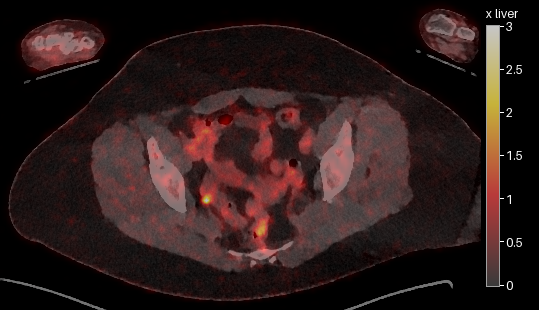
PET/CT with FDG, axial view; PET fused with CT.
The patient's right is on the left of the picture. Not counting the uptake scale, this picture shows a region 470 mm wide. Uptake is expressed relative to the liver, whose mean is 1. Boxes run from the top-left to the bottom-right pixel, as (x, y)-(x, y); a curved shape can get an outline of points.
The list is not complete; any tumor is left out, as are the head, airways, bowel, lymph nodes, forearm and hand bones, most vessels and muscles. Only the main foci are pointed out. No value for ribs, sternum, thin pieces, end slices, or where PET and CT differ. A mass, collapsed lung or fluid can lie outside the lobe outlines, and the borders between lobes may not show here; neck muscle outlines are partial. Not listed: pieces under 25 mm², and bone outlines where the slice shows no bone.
Pelvic level.
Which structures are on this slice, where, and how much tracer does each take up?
On this slice:
Left external iliac artery: (306, 128)-(314, 135)
Right external iliac artery: (184, 139)-(194, 147)
Left external iliac vein: (300, 134)-(311, 152)
Right external iliac vein: (190, 147)-(202, 160)
Left gluteus maximus: outline (401, 174) (405, 176) (408, 195) (396, 209) (349, 233) (313, 257) (297, 263) (289, 263) (284, 258) (309, 231) (325, 224) (343, 208) (360, 204) (379, 193); mean uptake 0.2 times the liver's
Right gluteus maximus: outline (101, 194) (138, 216) (196, 234) (236, 259) (237, 266) (224, 269) (133, 237) (104, 213); mean uptake 0.2 times the liver's
Left gluteus medius: (355, 108)-(403, 200); mean uptake 0.2 times the liver's
Right gluteus medius: (93, 136)-(140, 209); mean uptake 0.2 times the liver's
Left gluteus minimus: (350, 119)-(368, 187); mean uptake 0.2 times the liver's
Right gluteus minimus: (126, 136)-(162, 203); mean uptake 0.2 times the liver's
Left iliopsoas: (310, 102)-(353, 153); mean uptake 0.2 times the liver's
Right iliopsoas: (141, 122)-(189, 169); mean uptake 0.2 times the liver's
Left ilium and acetabulum: (320, 121)-(353, 200); mean uptake 0.5 times the liver's
Right ilium: (147, 138)-(184, 212); mean uptake 0.4 times the liver's
Sacrum: outline (290, 242) (292, 243) (287, 248) (273, 253) (275, 260) (270, 261) (267, 257) (263, 260) (256, 258) (252, 266) (247, 255) (234, 255) (230, 252) (249, 255) (259, 250) (281, 249)